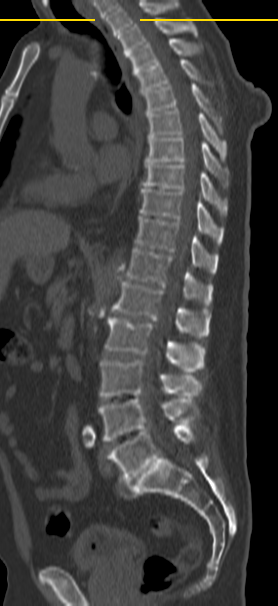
Sagittal CT along the spine; the yellow line, broken over the vertebra, marks the level of the next picture.
The line runs through the body of T2.
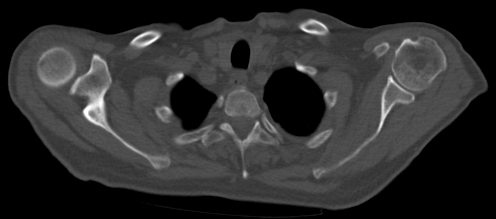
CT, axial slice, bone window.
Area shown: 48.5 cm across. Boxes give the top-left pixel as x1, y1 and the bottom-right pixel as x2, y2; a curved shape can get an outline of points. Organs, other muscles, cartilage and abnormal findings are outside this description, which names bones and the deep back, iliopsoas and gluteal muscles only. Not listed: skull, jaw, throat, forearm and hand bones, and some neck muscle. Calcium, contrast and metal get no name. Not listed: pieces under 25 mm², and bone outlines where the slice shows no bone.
T2 vertebra: x1=225 y1=90 x2=259 y2=115. Part of T3 at outline 256,121 278,143 253,141 245,146 242,152 234,138 240,141 246,139 and x1=202 y1=132 x2=224 y2=144 and x1=220 y1=122 x2=235 y2=135. Left 1st rib at x1=296 y1=63 x2=315 y2=75. Left 2nd rib: x1=324 y1=92 x2=335 y2=107. Left 3rd rib: x1=306 y1=130 x2=332 y2=147 and x1=263 y1=115 x2=275 y2=133. Right 1st rib at x1=167 y1=73 x2=183 y2=85. The right 2nd rib is at x1=156 y1=106 x2=172 y2=120. Right 3rd rib at x1=176 y1=124 x2=212 y2=143. The left clavicle is at x1=298 y1=19 x2=328 y2=36. The right clavicle is at x1=130 y1=30 x2=161 y2=49. Left humerus at x1=391 y1=36 x2=445 y2=91. Right humerus: x1=36 y1=44 x2=77 y2=89. Left scapula at outline 390,74 414,93 414,99 407,105 396,105 378,134 348,160 343,169 317,177 314,168 323,168 338,158 340,161 374,133 380,118 381,90 and x1=374 y1=43 x2=388 y2=56. Right scapula at outline 93,53 105,61 110,77 103,95 109,125 136,148 152,155 167,155 168,162 164,167 156,168 83,117 81,112 86,99 70,95 69,90 75,79 90,68. The left deep back muscles are at x1=248 y1=144 x2=281 y2=171. Right deep back muscles at x1=202 y1=139 x2=236 y2=168.